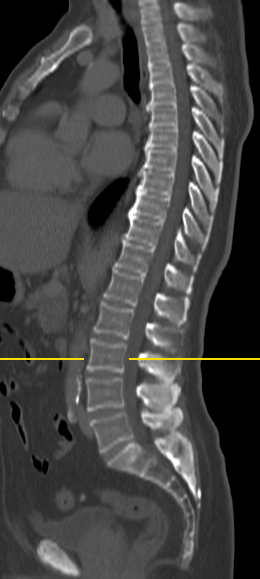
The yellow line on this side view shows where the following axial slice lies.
Level: L3.
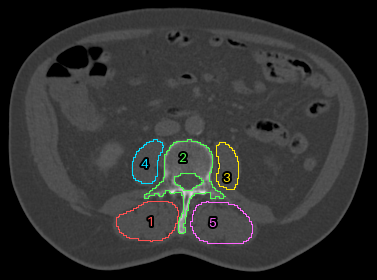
CT, axial slice, bone window.
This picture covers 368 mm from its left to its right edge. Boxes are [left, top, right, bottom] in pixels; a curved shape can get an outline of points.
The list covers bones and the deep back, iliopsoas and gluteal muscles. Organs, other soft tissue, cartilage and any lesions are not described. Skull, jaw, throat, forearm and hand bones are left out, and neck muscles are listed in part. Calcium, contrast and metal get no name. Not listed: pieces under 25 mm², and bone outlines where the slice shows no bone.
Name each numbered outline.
1: right deep back muscles
2: L3 vertebra
3: left psoas
4: right psoas
5: left deep back muscles